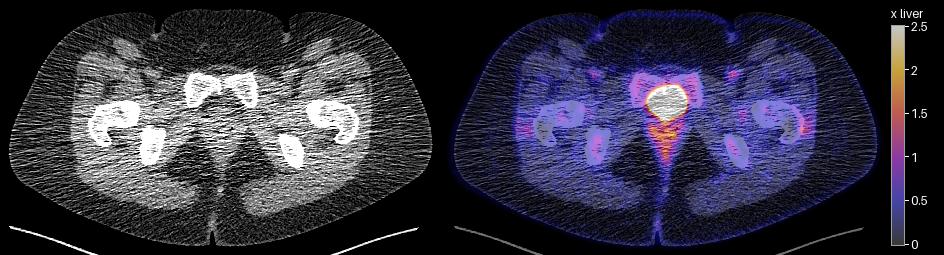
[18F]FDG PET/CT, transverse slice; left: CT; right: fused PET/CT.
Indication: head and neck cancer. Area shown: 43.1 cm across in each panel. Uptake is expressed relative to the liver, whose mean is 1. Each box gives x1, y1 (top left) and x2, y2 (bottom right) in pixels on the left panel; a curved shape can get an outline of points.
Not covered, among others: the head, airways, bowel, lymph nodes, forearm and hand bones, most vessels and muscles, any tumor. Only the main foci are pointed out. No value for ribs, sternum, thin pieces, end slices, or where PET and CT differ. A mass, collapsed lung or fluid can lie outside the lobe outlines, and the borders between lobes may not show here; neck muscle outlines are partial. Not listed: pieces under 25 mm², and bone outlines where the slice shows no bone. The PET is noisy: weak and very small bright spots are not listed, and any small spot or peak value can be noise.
Pelvis.
The right femoral artery is at x1=146 y1=67 x2=151 y2=74. Left femoral vein at x1=283 y1=71 x2=290 y2=78. Right femoral vein: x1=152 y1=71 x2=159 y2=77. The left gluteus maximus is at x1=244 y1=145 x2=362 y2=215, about 0.3 x liver. Right gluteus maximus x1=76 y1=141 x2=192 y2=208: about 0.3 x liver. Right gluteus medius: x1=79 y1=105 x2=85 y2=120. Left iliopsoas muscle x1=301 y1=70 x2=326 y2=94: about 0.3 x liver. Right iliopsoas muscle x1=121 y1=68 x2=142 y2=90: about 0.3 x liver. The left pubis is at x1=224 y1=73 x2=258 y2=107, about 0.9 x liver. Left ischium, x1=278 y1=133 x2=303 y2=168, about 0.6 x liver. Right pubis, x1=183 y1=73 x2=219 y2=107, about 0.9 x liver. The right ischium is at x1=140 y1=128 x2=165 y2=164, about 0.7 x liver. Left femur x1=305 y1=99 x2=358 y2=144: about 0.5 x liver. Right femur, x1=87 y1=99 x2=141 y2=146, about 0.5 x liver.
There is also increased uptake at x1=202 y1=85 x2=241 y2=121 (peak above the display maximum of 2.5 x liver).